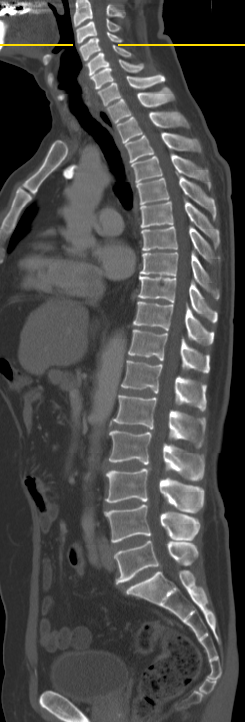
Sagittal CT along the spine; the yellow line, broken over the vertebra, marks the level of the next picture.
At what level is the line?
The slice is at C4.
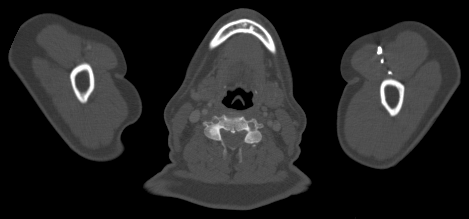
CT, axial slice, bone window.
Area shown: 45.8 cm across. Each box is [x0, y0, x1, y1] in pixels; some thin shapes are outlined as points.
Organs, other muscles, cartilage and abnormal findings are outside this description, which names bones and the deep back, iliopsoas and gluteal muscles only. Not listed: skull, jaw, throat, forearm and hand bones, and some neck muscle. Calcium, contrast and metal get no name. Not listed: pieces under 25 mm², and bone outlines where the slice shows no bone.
[{"structure": "C4 vertebra", "location": "[203, 115, 262, 140] and [244, 134, 260, 142]"}, {"structure": "left humerus", "location": "[380, 74, 404, 117]"}, {"structure": "right humerus", "location": "[70, 62, 94, 104]"}]